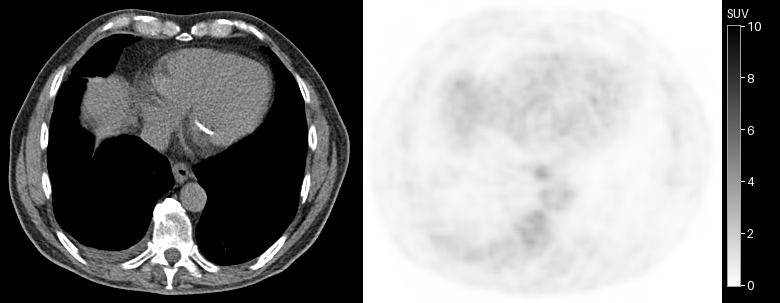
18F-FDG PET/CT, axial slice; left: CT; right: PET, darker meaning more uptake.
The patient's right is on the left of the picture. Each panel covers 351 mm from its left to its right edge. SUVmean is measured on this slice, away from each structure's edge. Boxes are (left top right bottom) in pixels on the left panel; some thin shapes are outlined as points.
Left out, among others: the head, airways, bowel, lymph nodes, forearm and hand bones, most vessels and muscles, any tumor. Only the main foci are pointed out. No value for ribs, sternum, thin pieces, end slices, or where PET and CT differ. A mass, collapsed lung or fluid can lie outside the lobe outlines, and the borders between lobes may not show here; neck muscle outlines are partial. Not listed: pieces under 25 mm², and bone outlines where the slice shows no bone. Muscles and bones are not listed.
Level of the lung bases and upper abdomen.
[{"structure": "liver", "location": "(84 78 131 137)", "uptake": "SUVmean about 2.0"}, {"structure": "left lower lobe", "location": "(194 127 306 263)", "uptake": "SUVmean about 0.4"}, {"structure": "right lower lobe", "location": "(47 78 173 250)", "uptake": "SUVmean about 0.6"}, {"structure": "right middle lobe", "location": "(69 35 133 78)", "uptake": "SUVmean about 0.5"}, {"structure": "left upper lobe", "location": "(261 52 306 131)", "uptake": "SUVmean about 0.3"}, {"structure": "myocardium", "location": "outline 241,61 256,62 270,78 270,98 265,114 259,125 233,146 204,148 187,128 187,109 218,73", "uptake": "SUVmean about 1.1"}, {"structure": "right atrium", "location": "(138 90 180 143)", "uptake": "SUVmean about 1.6"}, {"structure": "left ventricle", "location": "(195 69 262 140)", "uptake": "SUVmean about 1.5"}, {"structure": "right ventricle", "location": "(155 47 243 111)", "uptake": "SUVmean about 1.5"}, {"structure": "aorta", "location": "(180 182 206 211)", "uptake": "SUVmean about 1.7"}, {"structure": "inferior vena cava", "location": "(141 127 169 149)"}]